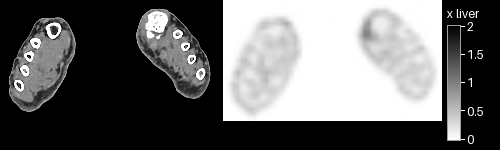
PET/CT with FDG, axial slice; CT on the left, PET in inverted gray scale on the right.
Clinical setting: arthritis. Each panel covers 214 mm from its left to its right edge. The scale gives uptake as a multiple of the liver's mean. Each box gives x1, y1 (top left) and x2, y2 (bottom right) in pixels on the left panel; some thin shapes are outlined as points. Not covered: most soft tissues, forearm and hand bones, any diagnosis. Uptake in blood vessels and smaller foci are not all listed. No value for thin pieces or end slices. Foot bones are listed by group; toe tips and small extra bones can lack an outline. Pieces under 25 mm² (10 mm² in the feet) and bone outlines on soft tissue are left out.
The slice passes through the ankles or feet.
| Structure | Location | Uptake |
|---|---|---|
| left metatarsal bones | x1=147 y1=12 x2=168 y2=38 and x1=196 y1=68 x2=205 y2=79 and x1=173 y1=29 x2=183 y2=39 and x1=181 y1=42 x2=189 y2=51 and x1=187 y1=54 x2=195 y2=64 | mean uptake 0.2 times the liver's |
| right metatarsal bones | x1=20 y1=37 x2=40 y2=76 and x1=46 y1=22 x2=60 y2=39 and x1=15 y1=80 x2=23 y2=91 | mean uptake 0.2 times the liver's |
A focus of increased uptake lies in the left ankle or foot, next to the left metatarsal bones, at x1=140 y1=28 x2=147 y2=37; peak uptake 1.0 times the liver's mean. A blood vessel, other physiologic uptake, inflammation or a lesion can look like this.